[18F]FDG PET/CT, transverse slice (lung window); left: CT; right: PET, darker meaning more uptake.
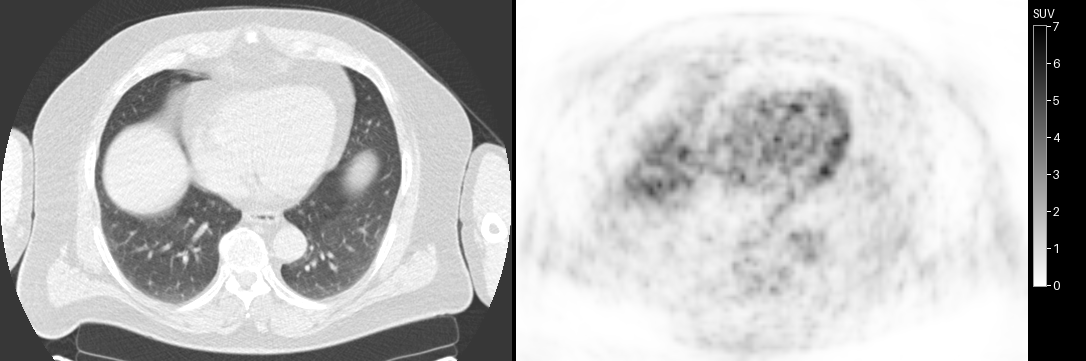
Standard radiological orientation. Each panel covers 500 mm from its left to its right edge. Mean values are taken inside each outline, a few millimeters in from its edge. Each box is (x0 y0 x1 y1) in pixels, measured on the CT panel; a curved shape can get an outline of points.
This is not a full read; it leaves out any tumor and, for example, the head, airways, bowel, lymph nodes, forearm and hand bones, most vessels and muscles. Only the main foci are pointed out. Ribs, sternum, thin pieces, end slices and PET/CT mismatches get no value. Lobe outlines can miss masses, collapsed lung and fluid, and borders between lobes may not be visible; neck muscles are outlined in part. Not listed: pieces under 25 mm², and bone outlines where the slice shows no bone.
Level of the lung bases and upper abdomen.
The liver is at (106 130 187 209), SUVmean 2.9. Left lower lobe (281 145 400 298): SUVmean 0.8. Right lower lobe (95 156 240 303): SUVmean 0.7. The right middle lobe is at outline 181,68 200,71 207,74 207,78 194,81 183,92 178,92 165,117 124,129 100,157 101,135 121,96 151,74 and (169 111 187 158), SUVmean 0.5. Left upper lobe, (338 67 397 163), SUVmean 0.6. Myocardium, outline 304,87 319,88 333,99 337,114 336,132 320,174 307,186 292,189 289,184 308,169 320,146 328,124 328,107 324,101 309,97 293,108 268,148 265,166 255,151 263,131 281,105, SUVmean 3.1. Left atrium: (263 170 287 194). Right atrium, (191 130 256 194), SUVmean 2.4. Left ventricle (266 98 327 184): SUVmean 2.6. Right ventricle (212 84 303 152): SUVmean 2.3. Aorta, (274 227 307 261), SUVmean 2.1. Left deep back muscles (252 298 305 329): SUVmean 0.6. Right deep back muscles (189 296 240 326): SUVmean 0.5. Left humerus (482 213 507 242): SUVmean 0.8. Vertebrae (parts of two levels): (252 273 268 289) and (226 278 237 287) and (226 285 268 307). Right ribs: (115 70 144 93) and (86 145 94 187) and outline 95,230 99,231 106,250 116,267 117,274 128,289 115,278 107,267 95,240 and outline 221,268 226,272 226,278 215,295 197,307 179,310 207,292 217,281. Left ribs: outline 363,61 379,71 380,77 387,85 391,100 390,98 386,100 372,78 365,72 360,72 364,67 and (401 153 411 194) and outline 392,225 394,225 394,232 390,247 384,260 380,262 379,267 372,275 377,263 375,261 378,253 and outline 269,266 286,289 323,306 303,307 280,297 265,279 264,273.